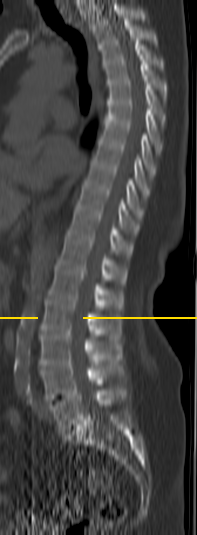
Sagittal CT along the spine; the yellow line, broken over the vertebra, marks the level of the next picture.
Level: L2.
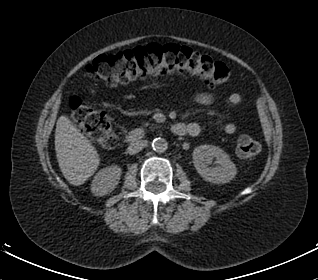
CT, axial slice, soft-tissue window.
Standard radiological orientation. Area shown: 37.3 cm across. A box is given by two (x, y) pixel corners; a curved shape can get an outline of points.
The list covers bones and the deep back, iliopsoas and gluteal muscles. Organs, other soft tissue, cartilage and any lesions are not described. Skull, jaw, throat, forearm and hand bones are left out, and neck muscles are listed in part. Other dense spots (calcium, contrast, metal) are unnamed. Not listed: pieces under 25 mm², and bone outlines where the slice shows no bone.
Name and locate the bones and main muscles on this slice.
Labeled structures:
L2 vertebra: outline (153, 157) (167, 160) (171, 168) (172, 188) (189, 197) (168, 200) (160, 197) (156, 203) (156, 222) (153, 222) (154, 203) (150, 197) (144, 199) (128, 196) (140, 189) (143, 164)
Left 11th rib: (243, 189)-(249, 193)
Left deep back muscles: (160, 200)-(207, 231)
Right deep back muscles: (106, 201)-(151, 232)
Left psoas: (176, 167)-(188, 190)
Right psoas: (125, 165)-(136, 188)